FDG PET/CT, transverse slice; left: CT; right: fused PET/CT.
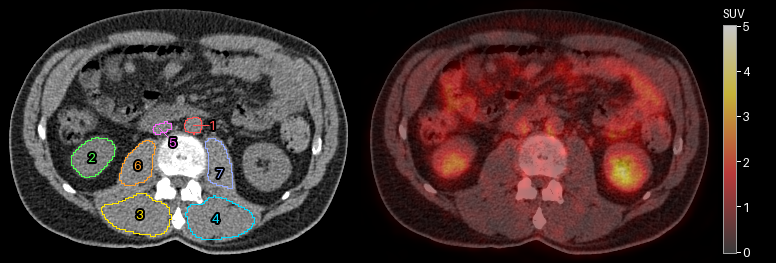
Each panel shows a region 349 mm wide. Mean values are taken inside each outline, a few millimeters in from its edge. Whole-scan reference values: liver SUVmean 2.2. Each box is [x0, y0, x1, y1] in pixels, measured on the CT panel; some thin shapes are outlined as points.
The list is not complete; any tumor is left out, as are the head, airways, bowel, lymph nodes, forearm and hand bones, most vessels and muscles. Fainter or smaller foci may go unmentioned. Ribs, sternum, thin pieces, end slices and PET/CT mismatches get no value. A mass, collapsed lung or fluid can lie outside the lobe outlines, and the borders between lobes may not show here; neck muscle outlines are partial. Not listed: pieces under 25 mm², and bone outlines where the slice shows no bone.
Abdominal level.
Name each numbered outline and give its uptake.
1: aorta, SUVmean about 1.5, below the liver
2: right kidney
3: right deep back muscles, SUVmean about 0.6
4: left deep back muscles, SUVmean about 0.6
5: inferior vena cava
6: right psoas, SUVmean about 0.7
7: left psoas, SUVmean about 0.7
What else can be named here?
Left kidney: [242, 143, 291, 189]; SUVmean about 2.2, similar to the liver
Vertebrae (parts of two levels): [159, 136, 204, 178] and [154, 177, 168, 199] and [188, 180, 202, 202] and [162, 188, 175, 197] and [182, 188, 192, 199] and [171, 209, 184, 228]
Right ribs: [39, 126, 44, 137] and [64, 184, 74, 191]
Left ribs: [313, 138, 320, 152] and [282, 192, 288, 197]